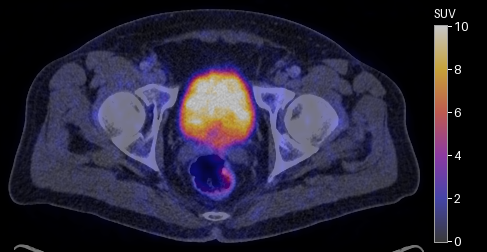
18F-FDG PET/CT, transverse slice; fused image.
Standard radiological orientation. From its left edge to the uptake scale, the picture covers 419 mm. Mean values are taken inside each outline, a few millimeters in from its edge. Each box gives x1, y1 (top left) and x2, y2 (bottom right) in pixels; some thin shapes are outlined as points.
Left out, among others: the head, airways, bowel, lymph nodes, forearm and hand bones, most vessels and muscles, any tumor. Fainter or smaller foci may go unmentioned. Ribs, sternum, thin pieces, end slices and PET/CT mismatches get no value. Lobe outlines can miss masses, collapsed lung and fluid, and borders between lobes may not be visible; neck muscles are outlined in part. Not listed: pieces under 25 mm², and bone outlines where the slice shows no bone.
Pelvic level.
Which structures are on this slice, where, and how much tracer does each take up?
| Structure | Location | Uptake |
|---|---|---|
| urinary bladder | x1=179 y1=71 x2=254 y2=141 | peak above SUV 10, the top of the scale |
| left external iliac or femoral artery | x1=290 y1=65 x2=300 y2=76 | - |
| right external iliac or femoral artery | x1=139 y1=62 x2=149 y2=70 | - |
| left external iliac or femoral vein | x1=275 y1=73 x2=287 y2=84 | - |
| right external iliac or femoral vein | x1=150 y1=68 x2=164 y2=81 | - |
| left gluteus maximus | outline 389,156 394,162 394,175 381,186 315,202 261,221 241,221 241,214 265,194 316,177 366,170 | SUVmean 0.6 |
| right gluteus maximus | outline 44,153 67,165 104,171 116,179 160,191 180,202 194,216 194,221 182,226 97,196 44,186 35,176 36,163 | SUVmean 0.5 |
| left gluteus medius | x1=347 y1=150 x2=377 y2=169 | - |
| right gluteus medius | x1=44 y1=100 x2=80 y2=161 | SUVmean 0.7 |
| left gluteus minimus | x1=333 y1=117 x2=357 y2=152 | - |
| right gluteus minimus | x1=75 y1=116 x2=110 y2=150 | SUVmean 0.7 |
| left iliopsoas | x1=296 y1=66 x2=338 y2=92 | SUVmean 0.7 |
| right iliopsoas | x1=96 y1=56 x2=143 y2=85 | SUVmean 0.7 |
| left hip bone around the acetabulum | outline 253,85 284,88 294,93 278,111 278,122 285,133 287,130 317,148 272,178 276,150 270,114 256,102 | SUVmean 1.3 |
| right hip bone around the acetabulum | x1=113 y1=83 x2=178 y2=170 | SUVmean 1.1 |
| coccyx or lowest sacrum | x1=202 y1=211 x2=227 y2=219 | - |
| left femur | x1=284 y1=94 x2=339 y2=146 | SUVmean 0.6 |
| right femur | x1=97 y1=91 x2=145 y2=137 | SUVmean 0.5 |
There is also increased uptake at x1=222 y1=170 x2=230 y2=182 (peak SUV 5.1 in this picture), outside the named organs.